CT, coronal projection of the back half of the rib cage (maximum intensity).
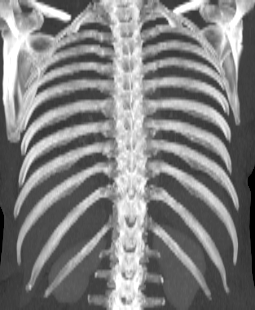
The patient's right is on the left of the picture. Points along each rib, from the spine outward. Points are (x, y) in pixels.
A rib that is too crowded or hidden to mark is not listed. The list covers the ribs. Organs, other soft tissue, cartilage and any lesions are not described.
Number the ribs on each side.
Right 1st rib: (92, 8) (75, 27)
Right 2nd rib: (95, 18)
Right 3rd rib: (97, 35) (77, 37)
Right 4th rib: (98, 50) (77, 51) (57, 57)
Right 5th rib: (98, 67) (77, 66) (56, 72)
Right 6th rib: (98, 85) (77, 85) (56, 90)
Right 7th rib: (98, 105) (77, 107) (57, 114)
Right 8th rib: (99, 127) (78, 130) (58, 139)
Right 9th rib: (100, 147) (79, 152) (59, 163)
Right 10th rib: (101, 166) (80, 178) (59, 191)
Right 11th rib: (100, 192) (79, 208) (58, 233)
Right 12th rib: (100, 234) (78, 257) (56, 281)
Left 1st rib: (150, 6)
Left 2nd rib: (152, 15) (173, 11) (196, 28)
Left 3rd rib: (155, 31)
Left 4th rib: (156, 48) (177, 45) (198, 50)
Left 5th rib: (156, 65) (177, 61) (198, 66)
Left 6th rib: (156, 83) (177, 81) (198, 85)
Left 7th rib: (156, 103) (177, 104) (198, 109)
Left 8th rib: (157, 125) (178, 127) (199, 136)
Left 9th rib: (158, 145) (179, 151) (201, 162)
Left 10th rib: (159, 166) (180, 177) (201, 190)
Left 11th rib: (159, 193) (180, 208) (200, 231)
Left 12th rib: (158, 230) (178, 251) (198, 274)